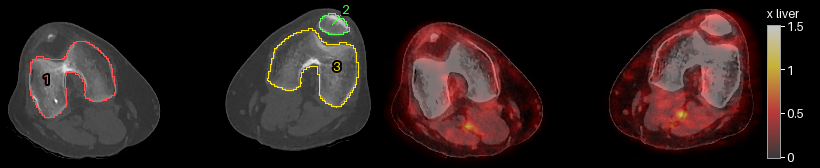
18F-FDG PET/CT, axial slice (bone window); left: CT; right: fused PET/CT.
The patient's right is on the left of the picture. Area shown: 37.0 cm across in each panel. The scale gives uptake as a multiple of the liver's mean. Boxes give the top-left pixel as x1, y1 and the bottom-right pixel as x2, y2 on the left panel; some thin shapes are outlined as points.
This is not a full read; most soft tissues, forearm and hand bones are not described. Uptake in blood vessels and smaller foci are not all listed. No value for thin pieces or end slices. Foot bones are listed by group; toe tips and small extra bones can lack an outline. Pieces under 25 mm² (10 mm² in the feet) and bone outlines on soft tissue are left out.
At or near the knees.
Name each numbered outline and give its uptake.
1: right femur, mean uptake 0.1 times the liver's
2: left patella, mean uptake 0.2 times the liver's
3: left femur, mean uptake 0.1 times the liver's
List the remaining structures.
Right patella: x1=46 y1=32 x2=54 y2=40